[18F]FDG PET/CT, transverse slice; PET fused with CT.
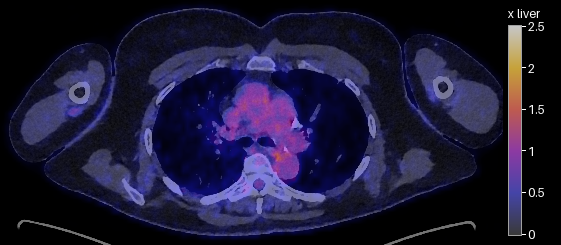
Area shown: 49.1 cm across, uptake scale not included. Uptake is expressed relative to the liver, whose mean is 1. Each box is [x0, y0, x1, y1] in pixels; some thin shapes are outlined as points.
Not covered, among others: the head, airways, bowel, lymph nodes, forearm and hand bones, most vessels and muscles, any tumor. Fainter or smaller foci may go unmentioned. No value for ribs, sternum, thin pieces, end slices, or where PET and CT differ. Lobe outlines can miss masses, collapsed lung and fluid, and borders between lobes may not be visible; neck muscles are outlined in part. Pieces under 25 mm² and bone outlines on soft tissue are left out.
Thoracic level.
Outlined structures:
- Left lower lobe: [287, 136, 368, 193]; mean uptake 0.2 times the liver's
- Right lower lobe: [155, 145, 245, 196]; mean uptake 0.3 times the liver's
- Left upper lobe: [272, 68, 369, 147]; mean uptake 0.2 times the liver's
- Right upper lobe: [152, 66, 245, 159]; mean uptake 0.2 times the liver's
- Aorta: [235, 83, 268, 115] and [273, 152, 298, 179]; mean uptake 0.9 times the liver's
- Pulmonary artery: [248, 94, 301, 150]; mean uptake 0.9 times the liver's
- Left deep back muscles: [265, 197, 296, 213]; mean uptake 0.3 times the liver's
- Right deep back muscles: [225, 197, 254, 214]; mean uptake 0.3 times the liver's
- Left humerus: [435, 76, 454, 98]; mean uptake 0.2 times the liver's
- Right humerus: [68, 82, 88, 104]; mean uptake 0.1 times the liver's
- Right scapula: [124, 182, 143, 204]
- Sternum: [247, 56, 274, 70]
- Vertebrae (parts of two levels): [245, 154, 271, 173] and [229, 175, 258, 200] and [259, 175, 290, 200] and [257, 198, 262, 213]
- Right ribs: [197, 61, 221, 73] and [155, 83, 174, 103] and [145, 129, 151, 154] and outline 242,174 244,182 224,199 205,204 197,202 200,198 225,190 234,184 and [163, 177, 182, 194]
- Left ribs: [299, 61, 321, 71] and [345, 80, 359, 94] and [368, 115, 375, 137] and [352, 157, 368, 180] and outline 274,174 284,184 297,191 322,194 324,197 321,200 306,200 292,196 273,181